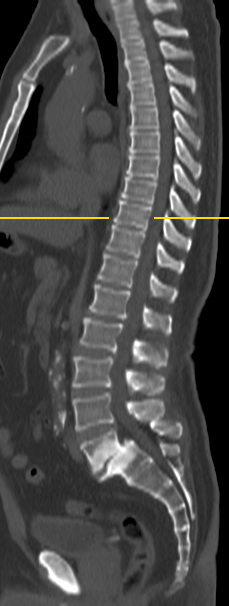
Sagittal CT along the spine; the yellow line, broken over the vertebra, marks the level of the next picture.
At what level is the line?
The line crosses the T10 vertebral body.
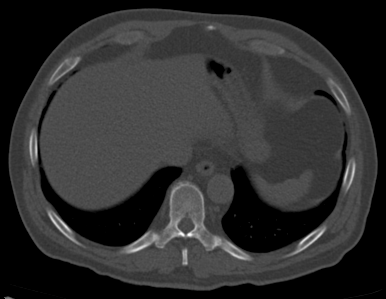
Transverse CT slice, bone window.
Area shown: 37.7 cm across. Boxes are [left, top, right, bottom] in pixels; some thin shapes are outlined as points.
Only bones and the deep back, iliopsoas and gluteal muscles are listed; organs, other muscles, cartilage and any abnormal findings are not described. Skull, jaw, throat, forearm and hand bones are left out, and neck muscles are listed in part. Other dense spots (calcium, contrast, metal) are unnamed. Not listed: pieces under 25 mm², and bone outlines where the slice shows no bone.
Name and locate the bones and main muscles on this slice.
On this slice:
Part of T9: [183, 247, 186, 263]
T10: [155, 184, 216, 249]
Left rib 7: [329, 79, 349, 114]
Left rib 8: [343, 159, 354, 194]
Left rib 9: outline 323,225 325,229 316,240 296,254 283,257 293,252 295,247 306,236 320,229
Left rib 10: outline 214,235 225,239 238,250 248,255 249,258 238,258 230,254 217,245
Right rib 7: [49, 59, 72, 84]
Right rib 8: [30, 130, 37, 166]
Right rib 9: [47, 210, 85, 248]
Right rib 10: [123, 231, 157, 252]
Left paraspinal muscles: [189, 244, 236, 274]
Right paraspinal muscles: [132, 242, 180, 269]